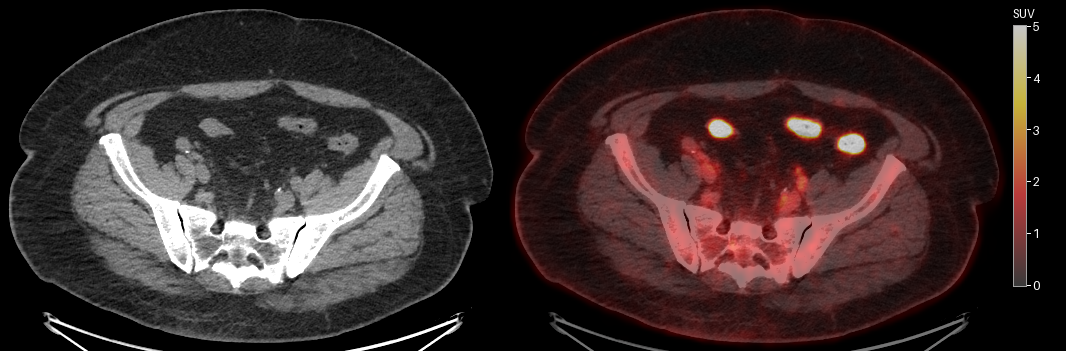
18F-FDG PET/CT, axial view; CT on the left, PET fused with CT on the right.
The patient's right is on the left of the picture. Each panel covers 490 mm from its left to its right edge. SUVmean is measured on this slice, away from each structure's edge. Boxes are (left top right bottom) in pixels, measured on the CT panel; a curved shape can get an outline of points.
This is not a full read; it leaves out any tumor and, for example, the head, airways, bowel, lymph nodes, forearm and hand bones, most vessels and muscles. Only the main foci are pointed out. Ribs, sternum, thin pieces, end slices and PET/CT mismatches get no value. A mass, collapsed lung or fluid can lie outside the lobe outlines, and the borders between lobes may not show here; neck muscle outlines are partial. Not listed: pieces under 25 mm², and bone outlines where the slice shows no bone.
Pelvis.
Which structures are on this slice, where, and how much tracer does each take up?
Outlined structures:
Left iliac artery: (291 176 299 189)
Right iliac artery: (176 138 190 152)
Left iliac vein: (279 191 294 208); SUVmean about 1.8
Right iliac vein: (196 164 209 182)
Left deep back muscles: (247 279 267 293)
Right deep back muscles: (198 271 228 291); SUVmean about 0.7
Left gluteus maximus: (283 263 404 307); SUVmean about 0.5
Right gluteus maximus: (89 237 183 292); SUVmean about 0.5
Left gluteus medius: (318 184 419 266); SUVmean about 0.6
Right gluteus medius: (73 160 161 251); SUVmean about 0.5
Left gluteus minimus: outline 390,182 393,183 392,189 378,211 363,222 346,228 346,224 362,214
Right gluteus minimus: outline 102,156 119,175 134,195 134,198 123,192 113,182
Left iliopsoas: (297 155 377 214); SUVmean about 0.6
Right iliopsoas: (126 142 193 198); SUVmean about 0.5
Left ilium: outline 382,156 392,160 399,169 362,213 329,234 301,272 288,276 287,262 304,220 335,212 354,201 373,177; SUVmean about 1.2
Right ilium: outline 108,134 119,136 131,168 150,190 178,203 176,213 190,252 188,271 171,260 151,206 125,183 100,143 100,139; SUVmean about 1.2
Sacrum: (179 206 303 286); SUVmean about 1.3
There is increased uptake outside the named organs at (282 119 313 136), (332 134 358 152) and (203 120 225 136) (highest among them: peak over SUV 5, where the scale ends).